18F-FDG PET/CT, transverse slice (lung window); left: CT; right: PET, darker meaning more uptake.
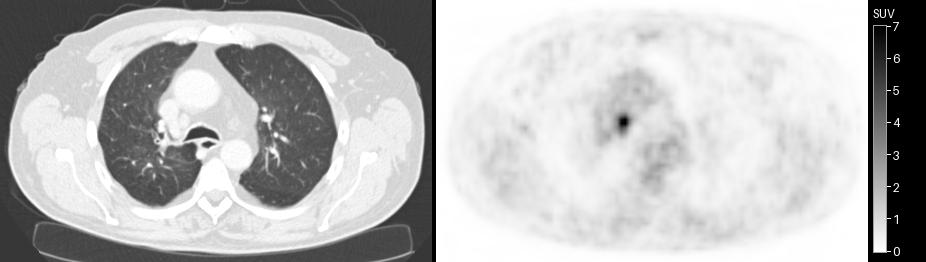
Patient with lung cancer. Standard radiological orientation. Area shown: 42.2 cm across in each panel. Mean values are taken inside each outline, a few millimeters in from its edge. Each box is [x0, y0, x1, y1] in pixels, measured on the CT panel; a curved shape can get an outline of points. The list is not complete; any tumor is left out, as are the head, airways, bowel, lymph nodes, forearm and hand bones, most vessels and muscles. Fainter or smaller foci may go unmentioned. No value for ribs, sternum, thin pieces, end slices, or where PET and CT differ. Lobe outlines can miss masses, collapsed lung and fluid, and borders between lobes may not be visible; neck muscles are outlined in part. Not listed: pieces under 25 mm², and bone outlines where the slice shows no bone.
Chest.
Left lower lobe: [239, 174, 305, 207]. Left upper lobe, [215, 44, 336, 194], SUVmean 0.4. Right upper lobe, [97, 41, 201, 205], SUVmean 0.5. The aorta is at [175, 69, 219, 108] and [220, 140, 251, 170], SUVmean 1.6. Left deep back muscles, [220, 211, 259, 231], SUVmean 1.0. Right deep back muscles [175, 211, 210, 231]: SUVmean 1.3. The left scapula is at outline 365,152 375,153 375,159 362,168 359,181 352,193 332,210 327,219 327,227 319,229 333,206 355,184 360,158. The right scapula is at outline 58,149 71,152 77,179 116,220 115,223 107,222 98,202 81,189 74,178 71,165 66,160 57,158. Sternum at [200, 26, 234, 43]. Vertebrae (parts of two levels), [200, 160, 231, 190] and [221, 199, 231, 205] and [209, 203, 231, 222], SUVmean 2.0. Right ribs at [163, 35, 171, 39] and [98, 64, 119, 96] and [88, 123, 96, 146] and [95, 163, 111, 191] and outline 197,187 200,190 197,200 172,216 148,217 135,211 135,209 158,211 178,206 190,200. Left ribs at [311, 66, 333, 96] and [339, 123, 347, 143] and [326, 158, 341, 183] and outline 231,187 240,200 255,208 270,212 287,212 295,209 298,211 285,217 257,214 231,197 229,192.
There is a focus of increased uptake in the chest, right of the midline (peak above SUV 7, the top of the scale), at [181, 114, 193, 132].